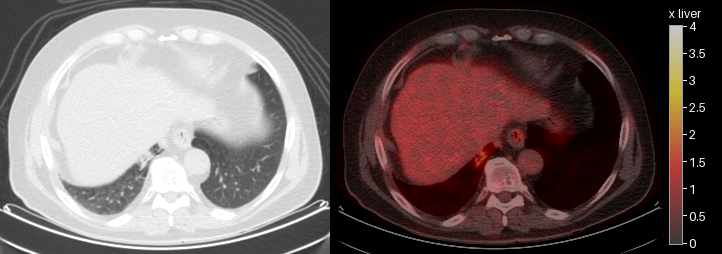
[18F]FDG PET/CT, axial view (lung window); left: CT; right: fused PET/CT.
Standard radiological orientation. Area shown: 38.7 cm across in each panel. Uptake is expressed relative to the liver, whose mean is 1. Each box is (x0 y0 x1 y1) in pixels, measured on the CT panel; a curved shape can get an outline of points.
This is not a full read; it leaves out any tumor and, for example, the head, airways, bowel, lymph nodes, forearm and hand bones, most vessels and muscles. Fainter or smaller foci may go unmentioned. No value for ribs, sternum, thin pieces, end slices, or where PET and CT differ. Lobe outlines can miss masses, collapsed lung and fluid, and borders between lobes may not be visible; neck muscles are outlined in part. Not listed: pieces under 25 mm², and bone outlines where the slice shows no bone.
Lower chest and upper abdomen.
Anatomy and uptake:
Liver: (56 64 214 183); mean uptake on this slice 1.0 times the whole liver's mean
Left lower lobe: (192 67 287 207); mean uptake 0.2 times the liver's
Right lower lobe: (62 160 150 215) and (149 143 162 155); mean uptake 0.4 times the liver's
Left upper lobe: (256 64 261 68)
Stomach: (207 108 230 133)
Right ventricle: (181 56 206 77)
Aorta: (184 149 209 174); mean uptake 0.7 times the liver's
Inferior vena cava: (146 124 166 143); mean uptake 0.9 times the liver's
Left deep back muscles: (175 210 213 228); mean uptake 0.3 times the liver's
Right deep back muscles: (132 210 166 231); mean uptake 0.4 times the liver's
Vertebrae (parts of three levels): (152 164 188 192) and (156 196 161 199) and (152 199 188 212) and (169 216 172 224)
Right ribs: outline 71,57 73,60 61,75 54,92 48,99 53,78 61,66 and (41 139 52 169) and (143 188 153 201) and (57 192 85 217) and (109 215 130 225)
Left ribs: outline 256,54 263,57 272,66 279,84 275,82 267,70 253,57 and (285 120 294 151) and (254 174 280 206) and (187 186 198 200) and (211 210 231 218)